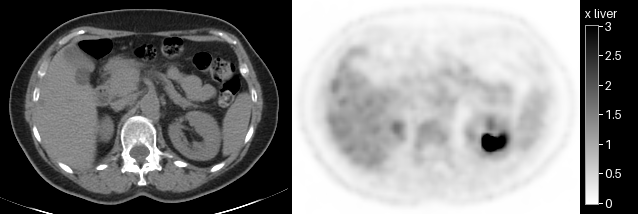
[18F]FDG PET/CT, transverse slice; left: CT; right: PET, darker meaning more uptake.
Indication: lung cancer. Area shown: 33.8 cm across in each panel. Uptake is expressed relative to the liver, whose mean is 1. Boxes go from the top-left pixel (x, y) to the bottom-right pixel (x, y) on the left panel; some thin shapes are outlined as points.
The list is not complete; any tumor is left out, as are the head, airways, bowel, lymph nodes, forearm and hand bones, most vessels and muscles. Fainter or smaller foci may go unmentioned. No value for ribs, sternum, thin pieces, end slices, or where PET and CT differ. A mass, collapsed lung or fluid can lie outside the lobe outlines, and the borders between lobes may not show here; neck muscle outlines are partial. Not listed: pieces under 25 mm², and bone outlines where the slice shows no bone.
The slice passes through the abdomen.
| Structure | Location | Uptake |
|---|---|---|
| gallbladder | (61, 45) to (92, 83) | mean uptake 0.5 times the liver's |
| left kidney | (168, 111) to (219, 160) | mean uptake 1.8 times the liver's |
| right kidney | (99, 116) to (112, 141) | - |
| liver | (37, 50) to (97, 168) | mean uptake on this slice 1.1 times the whole liver's mean |
| pancreas | (106, 66) to (138, 96) and (165, 82) to (191, 106) | mean uptake 0.6 times the liver's |
| spleen | (222, 93) to (251, 154) | mean uptake 0.8 times the liver's |
| stomach | (110, 59) to (130, 68) | - |
| aorta | (139, 93) to (158, 114) | mean uptake 0.8 times the liver's |
| inferior vena cava | (111, 97) to (128, 110) | - |
| left deep back muscles | (148, 165) to (202, 190) | mean uptake 0.4 times the liver's |
| right deep back muscles | (82, 169) to (135, 191) | mean uptake 0.4 times the liver's |
| vertebrae (parts of two levels) | (121, 116) to (169, 171) and (129, 163) to (152, 185) | mean uptake 1.0 times the liver's |
| right ribs | (38, 71) to (43, 76) and (34, 89) to (38, 100) and (33, 127) to (39, 141) and (59, 164) to (71, 172) and (97, 165) to (106, 169) | - |
| left ribs | (241, 68) to (248, 74) and (252, 90) to (256, 101) and (245, 128) to (252, 141) and (175, 161) to (186, 166) and (211, 164) to (223, 171) | - |
On PET there is increased uptake at (189, 133) to (215, 152), in or next to the left kidney (peak above 3 times the liver's mean, the top of the scale).